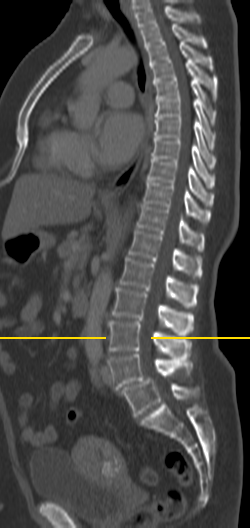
The yellow line on this side view shows where the following axial slice lies.
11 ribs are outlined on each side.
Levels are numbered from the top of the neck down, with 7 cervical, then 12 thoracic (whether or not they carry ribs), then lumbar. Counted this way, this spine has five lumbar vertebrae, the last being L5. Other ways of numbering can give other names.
The line runs through the body of L3.
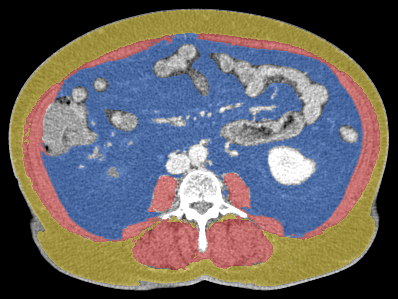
Axial CT, soft-tissue window, with three tissues tinted.
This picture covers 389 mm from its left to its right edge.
Body composition at L3:
Red: skeletal muscle, 141 cm²
Blue: visceral fat, 318 cm²
Yellow: subcutaneous fat, 211 cm²